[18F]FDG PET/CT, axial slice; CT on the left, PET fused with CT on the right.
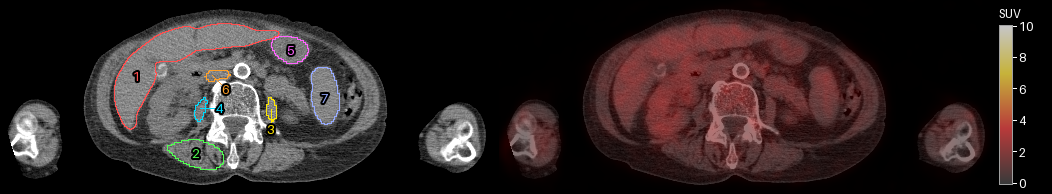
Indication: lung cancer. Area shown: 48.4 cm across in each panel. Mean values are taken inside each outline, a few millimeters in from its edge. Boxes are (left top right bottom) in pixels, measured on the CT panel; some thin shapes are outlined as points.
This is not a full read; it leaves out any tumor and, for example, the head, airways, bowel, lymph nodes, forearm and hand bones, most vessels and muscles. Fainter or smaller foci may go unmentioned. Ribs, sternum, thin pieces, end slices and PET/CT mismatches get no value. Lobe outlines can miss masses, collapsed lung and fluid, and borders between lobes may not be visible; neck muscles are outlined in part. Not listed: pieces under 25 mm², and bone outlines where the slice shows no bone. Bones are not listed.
The slice passes through the abdomen.
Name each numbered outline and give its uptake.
1: liver, mean SUV 1.9
2: right paraspinal muscles, mean SUV 0.9
3: left psoas muscle
4: right psoas muscle
5: stomach with its contents, mean SUV 1.6
6: IVC
7: spleen, mean SUV 1.6
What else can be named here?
Left kidney: (286 113 294 121)
Right kidney: (147 76 197 133); mean SUV 2.1
Aorta: (234 62 250 78)
Left paraspinal muscles: (243 139 297 170); mean SUV 0.8